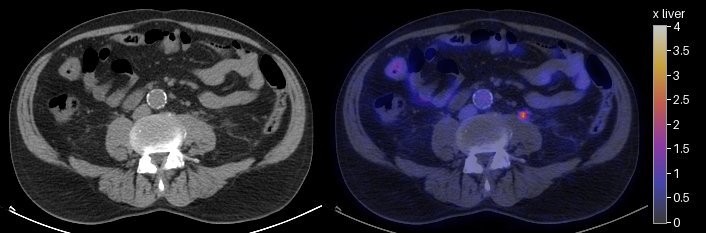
FDG PET/CT, axial view; CT on the left, PET fused with CT on the right.
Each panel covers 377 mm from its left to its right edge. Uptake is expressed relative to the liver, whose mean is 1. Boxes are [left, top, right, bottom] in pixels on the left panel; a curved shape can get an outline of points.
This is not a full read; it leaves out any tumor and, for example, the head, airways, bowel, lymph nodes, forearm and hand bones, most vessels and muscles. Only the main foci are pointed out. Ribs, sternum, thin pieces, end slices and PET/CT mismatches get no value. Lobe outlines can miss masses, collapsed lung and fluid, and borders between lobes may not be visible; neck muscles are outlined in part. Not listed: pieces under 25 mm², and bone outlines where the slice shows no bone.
The slice passes through the abdomen.
Aorta [147, 88, 167, 108]: mean uptake 0.9 times the liver's. The inferior vena cava is at [133, 104, 150, 117]. Left deep back muscles, [167, 168, 220, 204], mean uptake 0.2 times the liver's. The right deep back muscles are at [100, 173, 156, 205], mean uptake 0.3 times the liver's. The left psoas is at [182, 115, 213, 154], mean uptake 0.2 times the liver's. Right psoas [107, 118, 130, 159]: mean uptake 0.3 times the liver's. Vertebrae (parts of two levels): outline 175,140 179,140 178,150 186,157 182,166 168,157 169,151 153,151 147,154 149,160 144,165 143,172 137,171 140,159 148,147 168,144 and [165, 160, 175, 168] and [144, 163, 155, 172].
Further areas of uptake in the abdomen or pelvis: [194, 112, 199, 118]; peak uptake 3.1 times the liver's mean.